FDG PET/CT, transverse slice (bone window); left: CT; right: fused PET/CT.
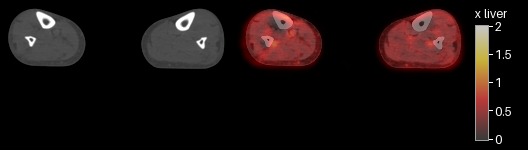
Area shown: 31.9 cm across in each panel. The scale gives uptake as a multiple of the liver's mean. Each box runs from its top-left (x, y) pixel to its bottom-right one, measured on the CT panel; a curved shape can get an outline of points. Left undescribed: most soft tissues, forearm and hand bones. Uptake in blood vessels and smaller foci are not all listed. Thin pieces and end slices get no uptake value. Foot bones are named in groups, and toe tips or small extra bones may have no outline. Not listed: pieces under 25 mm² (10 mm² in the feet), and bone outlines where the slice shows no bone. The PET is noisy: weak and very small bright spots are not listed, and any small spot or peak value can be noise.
Lower legs.
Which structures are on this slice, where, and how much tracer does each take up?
Left fibula at (196, 36) to (206, 48). The right fibula is at (25, 35) to (35, 46). The left tibia is at (175, 11) to (195, 31), mean uptake 0.2 times the liver's. Right tibia (36, 11) to (55, 29): mean uptake 0.4 times the liver's.